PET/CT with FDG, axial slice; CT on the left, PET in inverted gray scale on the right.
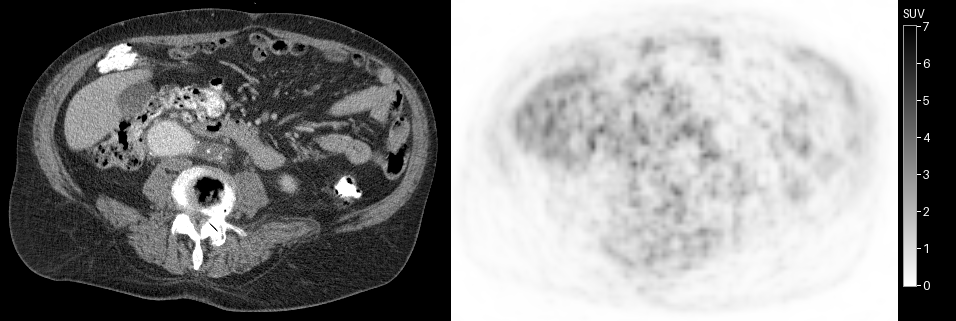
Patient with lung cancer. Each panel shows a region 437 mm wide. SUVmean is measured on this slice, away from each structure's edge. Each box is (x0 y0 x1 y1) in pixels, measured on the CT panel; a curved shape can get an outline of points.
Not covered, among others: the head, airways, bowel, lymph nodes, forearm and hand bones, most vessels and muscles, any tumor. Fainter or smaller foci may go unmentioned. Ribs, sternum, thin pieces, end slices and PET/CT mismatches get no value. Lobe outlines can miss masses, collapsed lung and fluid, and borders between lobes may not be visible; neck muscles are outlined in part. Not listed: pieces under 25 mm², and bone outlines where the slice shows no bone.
Abdominal level.
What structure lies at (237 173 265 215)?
Left psoas, SUVmean about 1.1.
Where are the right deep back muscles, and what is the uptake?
At (130 227 189 271); SUVmean about 1.1.
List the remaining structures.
Vertebrae (parts of two levels): (172 168 199 203) and outline 224,184 233,188 234,200 223,220 242,230 243,234 229,228 225,240 217,244 218,230 209,221 212,216 201,210 220,201 218,193 223,191 and (172 215 188 232) and outline 184,221 193,225 194,234 199,238 202,261 196,269 192,256 197,246 197,239 190,237 186,232 178,232 177,229 178,225 and (201 224 217 243); SUVmean about 1.5
Liver: (64 70 149 149); SUVmean about 2.4
Left kidney: (280 175 296 192)
Left deep back muscles: (206 235 269 277); SUVmean about 1.4
Right psoas: (146 165 171 206); SUVmean about 0.9
Inferior vena cava: (164 155 191 169); SUVmean about 2.0
Gallbladder: (117 82 154 117); SUVmean about 1.8